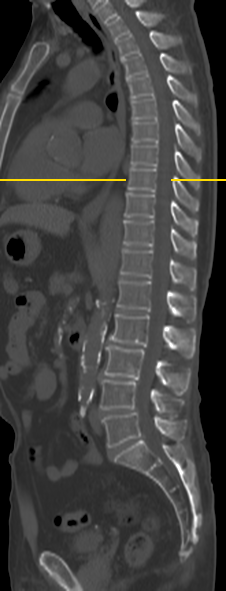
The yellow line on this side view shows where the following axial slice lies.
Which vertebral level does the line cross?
The line crosses the T9 vertebral body.
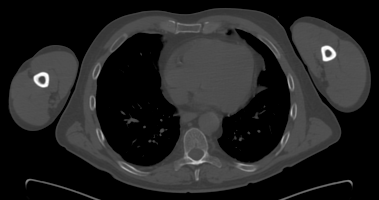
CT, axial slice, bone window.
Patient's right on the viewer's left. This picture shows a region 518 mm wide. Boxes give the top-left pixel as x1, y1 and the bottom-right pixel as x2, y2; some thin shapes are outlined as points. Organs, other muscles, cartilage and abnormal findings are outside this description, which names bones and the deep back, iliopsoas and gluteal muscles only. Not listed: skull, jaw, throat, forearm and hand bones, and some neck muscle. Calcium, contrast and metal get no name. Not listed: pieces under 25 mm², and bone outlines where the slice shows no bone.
[{"structure": "part of T8", "location": "x1=195 y1=170 x2=198 y2=179"}, {"structure": "T9", "location": "outline 196,128 205,136 207,154 217,158 220,166 204,161 197,165 183,164 175,169 175,162 185,155 184,137"}, {"structure": "left rib 5", "location": "x1=257 y1=35 x2=278 y2=56"}, {"structure": "left rib 6", "location": "x1=287 y1=74 x2=293 y2=90"}, {"structure": "left rib 7", "location": "x1=290 y1=103 x2=296 y2=119"}, {"structure": "left rib 8", "location": "x1=276 y1=132 x2=289 y2=154"}, {"structure": "left rib 9", "location": "x1=235 y1=163 x2=256 y2=171"}, {"structure": "right rib 5", "location": "x1=110 y1=34 x2=126 y2=51"}, {"structure": "right rib 6", "location": "x1=93 y1=63 x2=100 y2=78"}, {"structure": "right rib 7", "location": "x1=90 y1=95 x2=94 y2=109"}, {"structure": "right rib 8", "location": "x1=96 y1=128 x2=103 y2=145"}, {"structure": "right rib 9", "location": "outline 117,160 127,163 129,166 138,171 148,172 144,173 143,175 138,175 137,173 128,171 121,167"}, {"structure": "sternum", "location": "x1=176 y1=23 x2=201 y2=32"}, {"structure": "left humerus", "location": "x1=320 y1=45 x2=336 y2=61"}, {"structure": "right humerus", "location": "x1=33 y1=71 x2=49 y2=87"}, {"structure": "left paraspinal muscles", "location": "x1=202 y1=165 x2=236 y2=179"}, {"structure": "right paraspinal muscles", "location": "x1=157 y1=167 x2=192 y2=181"}]